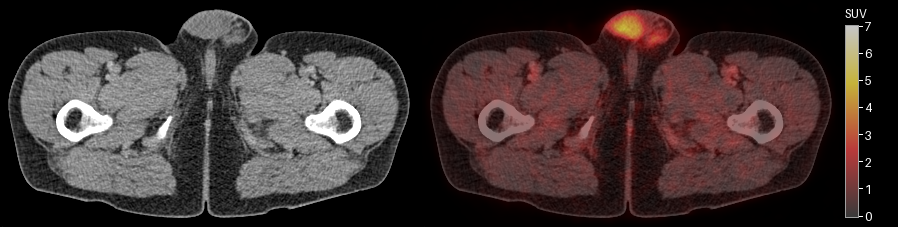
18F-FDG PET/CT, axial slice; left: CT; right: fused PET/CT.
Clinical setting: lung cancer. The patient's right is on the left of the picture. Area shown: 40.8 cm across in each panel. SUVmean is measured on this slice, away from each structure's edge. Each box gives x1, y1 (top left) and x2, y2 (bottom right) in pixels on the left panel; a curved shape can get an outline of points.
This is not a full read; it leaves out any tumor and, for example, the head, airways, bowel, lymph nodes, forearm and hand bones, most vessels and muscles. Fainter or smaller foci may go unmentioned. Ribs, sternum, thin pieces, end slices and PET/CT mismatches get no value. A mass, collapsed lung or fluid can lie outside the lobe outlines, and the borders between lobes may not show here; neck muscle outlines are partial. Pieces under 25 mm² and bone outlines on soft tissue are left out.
Pelvic level.
The left gluteus maximus is at x1=240 y1=151 x2=354 y2=195, SUVmean 0.7. Right gluteus maximus x1=57 y1=151 x2=171 y2=193: SUVmean 0.7. Right ischium at x1=158 y1=117 x2=171 y2=138. Left femur, x1=305 y1=100 x2=360 y2=143, SUVmean 0.7. Right femur, x1=56 y1=99 x2=112 y2=141, SUVmean 0.6.
There is a focus of increased uptake in the region below the hip bones, near the midline (peak SUV 5.1 in this picture), at x1=194 y1=20 x2=216 y2=35.